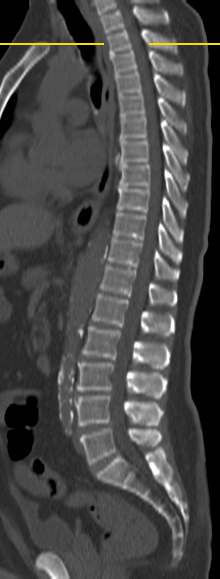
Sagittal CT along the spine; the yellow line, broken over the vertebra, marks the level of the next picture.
The line runs through the body of T2.
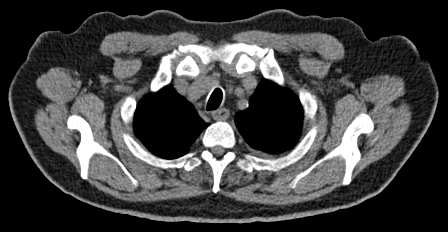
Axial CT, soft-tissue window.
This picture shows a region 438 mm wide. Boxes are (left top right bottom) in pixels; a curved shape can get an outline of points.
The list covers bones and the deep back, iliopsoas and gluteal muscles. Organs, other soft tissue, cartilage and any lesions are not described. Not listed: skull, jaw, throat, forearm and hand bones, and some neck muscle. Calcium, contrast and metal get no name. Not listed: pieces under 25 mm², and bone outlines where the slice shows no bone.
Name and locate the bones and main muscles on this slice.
T2 vertebra at (202 122 234 147) and outline 202,156 216,160 234,156 221,170 218,189 215,192 213,190 215,173 212,165. Part of T3 at (185 157 200 170) and (238 160 251 170) and (202 151 211 156) and (225 153 234 156). Left 1st rib at (261 58 283 84). Left 2nd rib: (299 93 315 118). The left 3rd rib is at outline 312,130 315,133 306,152 286,166 275,170 259,169 246,158 277,160 286,157. The right 1st rib is at (152 62 171 90). Right 2nd rib at (122 99 135 121). Right 3rd rib: outline 124,136 130,137 142,150 159,159 172,160 193,155 178,167 156,166 135,155. Sternum at (183 43 246 63). Left clavicle at (236 55 255 72). Right clavicle: (176 56 198 75). Left scapula at outline 361,114 369,117 372,129 357,137 359,159 351,170 349,181 343,183 343,160 326,157 341,143 349,125 and (294 169 310 183). Right scapula at outline 73,115 89,125 93,139 121,163 134,183 114,159 99,153 90,158 87,177 82,176 77,155 81,134 67,125. The left deep back muscles are at (224 165 252 189). Right deep back muscles: (181 164 212 187).